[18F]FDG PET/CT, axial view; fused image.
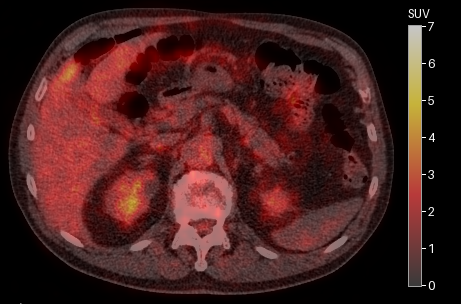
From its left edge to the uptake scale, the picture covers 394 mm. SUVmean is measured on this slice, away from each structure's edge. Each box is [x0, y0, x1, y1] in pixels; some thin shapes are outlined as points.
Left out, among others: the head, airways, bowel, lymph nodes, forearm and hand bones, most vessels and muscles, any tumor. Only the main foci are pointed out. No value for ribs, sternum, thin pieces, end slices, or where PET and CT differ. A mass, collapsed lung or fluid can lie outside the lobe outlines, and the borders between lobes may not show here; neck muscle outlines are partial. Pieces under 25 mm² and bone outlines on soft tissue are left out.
Abdominal level.
[{"structure": "left adrenal gland", "location": "[233, 150, 243, 166]"}, {"structure": "gallbladder", "location": "[69, 92, 121, 126]", "uptake": "SUVmean 2.2, similar to the liver"}, {"structure": "left kidney", "location": "[259, 187, 289, 214]", "uptake": "SUVmean 2.6, above the liver"}, {"structure": "right kidney", "location": "[104, 170, 158, 221]", "uptake": "SUVmean 2.6, above the liver"}, {"structure": "liver", "location": "[33, 33, 163, 238]", "uptake": "SUVmean 2.1"}, {"structure": "pancreas", "location": "outline 226,99 257,121 257,126 265,130 289,163 275,164 274,158 256,154 246,143 246,136 239,132 235,119 222,109 and [173, 96, 221, 112]", "uptake": "SUVmean 1.4, below the liver"}, {"structure": "spleen", "location": "[273, 198, 362, 249]"}, {"structure": "stomach", "location": "[172, 62, 232, 97]", "uptake": "SUVmean 0.9, below the liver"}, {"structure": "aorta", "location": "[181, 138, 214, 166]", "uptake": "SUVmean 2.1, similar to the liver"}, {"structure": "inferior vena cava", "location": "[150, 133, 177, 148]", "uptake": "SUVmean 1.4, below the liver"}, {"structure": "portal and splenic vein", "location": "[164, 110, 195, 126] and [266, 158, 274, 164]"}, {"structure": "left deep back muscles", "location": "[210, 242, 288, 278]", "uptake": "SUVmean 0.8"}, {"structure": "right deep back muscles", "location": "[107, 246, 191, 275]", "uptake": "SUVmean 0.7"}, {"structure": "vertebrae (parts of two levels)", "location": "[172, 173, 229, 248] and outline 192,232 201,239 214,235 220,242 206,250 203,256 206,266 201,271 195,268 198,260 195,247 182,243", "uptake": "SUVmean 1.7"}, {"structure": "right ribs", "location": "[36, 78, 46, 100] and [27, 124, 34, 138] and [27, 175, 35, 197] and [61, 232, 81, 246] and [130, 241, 148, 249]"}, {"structure": "left ribs", "location": "[359, 89, 369, 100] and [367, 122, 375, 140] and [370, 176, 377, 197] and [326, 236, 346, 251] and [258, 247, 277, 257]"}]
On PET there is increased uptake at [129, 199, 135, 210], in or next to the right kidney (peak SUV 4.5 in this picture).